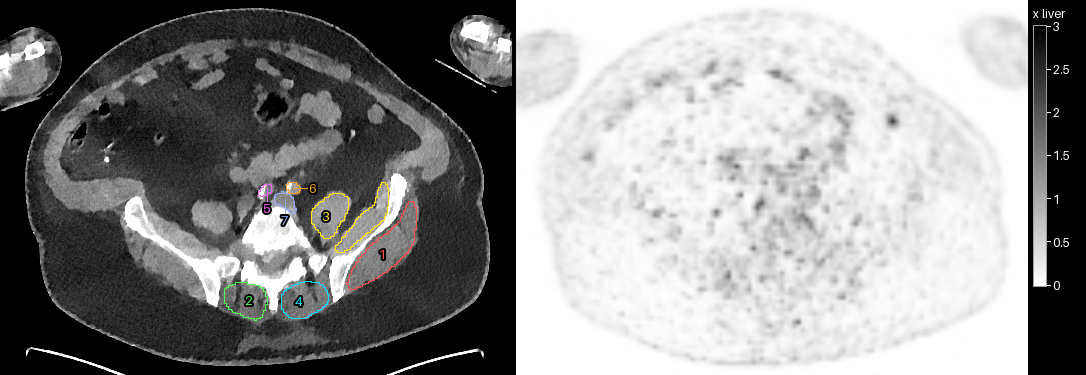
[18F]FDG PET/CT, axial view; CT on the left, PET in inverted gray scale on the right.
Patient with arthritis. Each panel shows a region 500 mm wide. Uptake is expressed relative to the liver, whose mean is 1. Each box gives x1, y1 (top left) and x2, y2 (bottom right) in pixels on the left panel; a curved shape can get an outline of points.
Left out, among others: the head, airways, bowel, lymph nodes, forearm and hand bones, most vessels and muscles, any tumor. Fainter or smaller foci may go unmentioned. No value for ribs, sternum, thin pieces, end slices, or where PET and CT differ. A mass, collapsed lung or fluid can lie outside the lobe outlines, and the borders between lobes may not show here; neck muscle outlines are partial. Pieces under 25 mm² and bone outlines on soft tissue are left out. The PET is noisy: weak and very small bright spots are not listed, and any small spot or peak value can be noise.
Pelvis.
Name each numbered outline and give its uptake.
1: left gluteus medius, about 0.2 x liver
2: right paraspinal muscles, about 0.3 x liver
3: left psoas and iliacus, about 0.3 x liver
4: left paraspinal muscles, about 0.3 x liver
5: right iliac artery
6: left iliac artery
7: left iliac vein, about 0.7 x liver
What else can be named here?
Right iliac vein: x1=237 y1=196 x2=253 y2=215
Right gluteus medius: x1=126 y1=234 x2=200 y2=295; about 0.3 x liver
Right psoas muscle: x1=194 y1=202 x2=231 y2=233; about 0.3 x liver
Right iliacus muscle: outline 152,214 191,234 207,248 207,255 194,255 161,235 152,223; about 0.2 x liver
Left iliac bone: outline 396,172 406,180 398,214 355,256 344,278 343,295 335,301 328,278 333,259 354,252 381,225 390,203 391,175; about 0.5 x liver
Right iliac bone: outline 133,195 140,196 146,218 158,235 186,255 211,262 218,276 215,306 207,303 206,290 185,260 127,225 124,206; about 0.5 x liver
Sacrum: x1=213 y1=256 x2=257 y2=277 and x1=307 y1=255 x2=327 y2=272 and x1=288 y1=261 x2=301 y2=275; about 0.5 x liver
Vertebra: x1=244 y1=209 x2=306 y2=251 and outline 290,275 297,275 297,280 288,281 281,286 277,293 277,308 270,309 267,282 281,281 and x1=249 y1=276 x2=260 y2=283; about 0.6 x liver